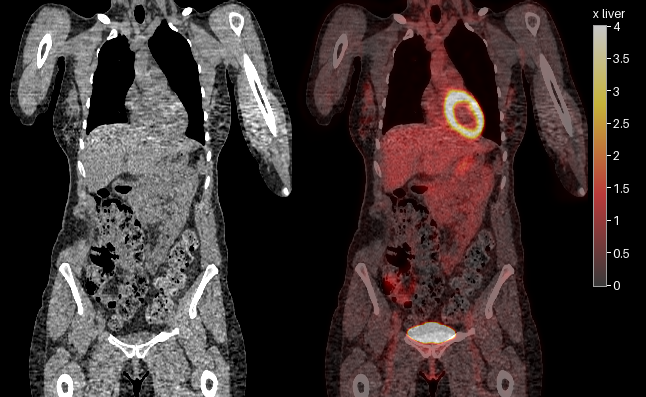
[18F]FDG PET/CT, coronal reformat; CT on the left, PET fused with CT on the right.
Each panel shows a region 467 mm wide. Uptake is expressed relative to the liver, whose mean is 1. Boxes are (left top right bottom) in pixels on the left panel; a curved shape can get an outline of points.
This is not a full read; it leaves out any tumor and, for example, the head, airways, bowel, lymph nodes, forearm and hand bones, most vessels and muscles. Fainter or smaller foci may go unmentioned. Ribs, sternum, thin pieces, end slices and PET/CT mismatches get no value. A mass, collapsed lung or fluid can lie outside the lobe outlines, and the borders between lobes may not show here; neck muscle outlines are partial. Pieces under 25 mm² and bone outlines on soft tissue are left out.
The plane lies in the front part of the trunk.
[{"structure": "bladder", "location": "(118 333 153 343)", "uptake": "peak above the display maximum of 4 x liver"}, {"structure": "liver", "location": "(83 125 192 192)", "uptake": "here 1.0 times the whole liver's mean"}, {"structure": "lower lobe of the left lung", "location": "(199 139 203 144)"}, {"structure": "middle lobe of the right lung", "location": "(87 88 128 132)", "uptake": "about 0.2 x liver"}, {"structure": "upper lobe of the left lung", "location": "(148 22 203 140)", "uptake": "about 0.1 x liver"}, {"structure": "upper lobe of the right lung", "location": "(93 37 133 88)", "uptake": "about 0.1 x liver"}, {"structure": "pancreas", "location": "(144 167 157 178)"}, {"structure": "spleen", "location": "(198 158 203 172)"}, {"structure": "stomach with its contents", "location": "(152 152 187 189) and (113 183 145 198)", "uptake": "about 0.8 x liver"}, {"structure": "heart muscle", "location": "outline 166,91 179,98 187,114 187,125 179,134 165,131 155,121 151,110 152,95 155,92", "uptake": "above the display maximum of 4 x liver"}, {"structure": "right atrium", "location": "(124 82 139 110)", "uptake": "about 0.7 x liver"}, {"structure": "left ventricle", "location": "(160 98 183 131)", "uptake": "about 1.4 x liver"}, {"structure": "right ventricle", "location": "(131 95 164 131)", "uptake": "about 1.2 x liver"}, {"structure": "aorta", "location": "(134 50 150 93)", "uptake": "about 0.8 x liver"}, {"structure": "left external iliac or femoral artery", "location": "(169 308 174 315)"}, {"structure": "right external iliac or femoral artery", "location": "(96 311 101 320)"}, {"structure": "left external iliac or femoral vein", "location": "(165 313 173 327)"}, {"structure": "right external iliac or femoral vein", "location": "(98 316 103 333)"}, {"structure": "pulmonary trunk", "location": "(149 67 165 91)", "uptake": "about 0.8 x liver"}, {"structure": "left gluteus medius", "location": "(205 277 222 323)", "uptake": "about 0.2 x liver"}, {"structure": "right gluteus medius", "location": "(48 284 62 326)", "uptake": "about 0.3 x liver"}, {"structure": "left gluteus minimus", "location": "(198 286 211 327)", "uptake": "about 0.2 x liver"}, {"structure": "right gluteus minimus", "location": "(62 278 73 315)", "uptake": "about 0.3 x liver"}, {"structure": "left iliopsoas muscle", "location": "outline 202,272 200,285 187,309 187,333 193,338 202,335 204,337 204,345 197,359 191,359 184,346 182,330 174,320 174,313 179,300", "uptake": "about 0.3 x liver"}, {"structure": "right iliopsoas muscle", "location": "(73 286 95 355)", "uptake": "about 0.3 x liver"}, {"structure": "left iliac bone", "location": "outline 208,265 214,265 217,271 207,280 203,287 195,303 195,315 191,318 189,315 190,305 198,292", "uptake": "about 0.5 x liver"}, {"structure": "left pubis", "location": "outline 175,328 178,332 171,334 167,339 155,342 148,347 143,358 137,358 137,353 135,352 137,344 146,343 160,333 170,334", "uptake": "about 0.8 x liver"}, {"structure": "right iliac bone", "location": "outline 63,262 66,262 71,272 81,312 78,312 72,290 60,271 60,265", "uptake": "about 0.4 x liver"}, {"structure": "right pubis", "location": "(109 335 134 358)", "uptake": "about 0.7 x liver"}, {"structure": "left clavicle", "location": "(183 7 190 15)"}, {"structure": "right clavicle", "location": "(98 15 109 24)"}, {"structure": "left femur", "location": "(201 369 216 396)", "uptake": "about 0.2 x liver"}, {"structure": "right femur", "location": "(57 374 72 396)", "uptake": "about 0.1 x liver"}, {"structure": "left humerus", "location": "outline 243,51 254,67 270,107 275,125 275,135 272,134 266,124 249,84 244,68 and (229 12 242 37) and (284 189 287 194)", "uptake": "about 0.2 x liver"}, {"structure": "right humerus", "location": "(37 34 50 68)", "uptake": "about 0.2 x liver"}, {"structure": "right ribs", "location": "(107 31 115 40) and (96 48 99 56) and (90 75 92 83) and (87 98 89 107) and (83 120 86 128) and (80 139 83 148) and (78 161 84 176)"}, {"structure": "left ribs", "location": "(168 23 176 31) and (187 40 190 46) and (198 66 199 72) and (200 88 203 97) and (204 111 206 119) and (205 133 207 140) and (207 152 209 160) and (205 177 207 188)"}]
Increased uptake in or close to the bladder lies at (111 322 158 343); peak above the display maximum of 4 x liver. The bladder's area of uptake on PET is larger than its outline on the CT.